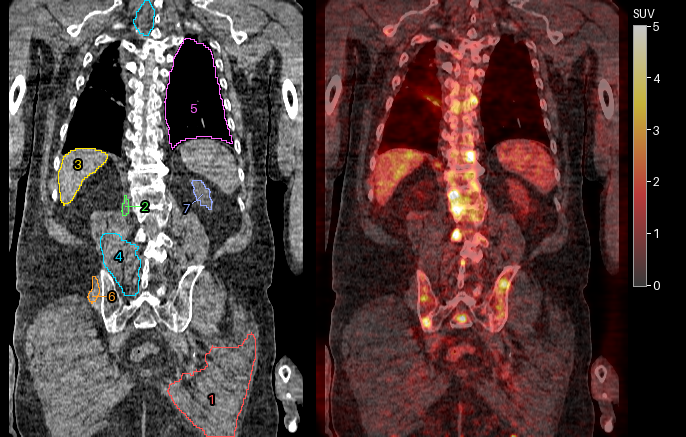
FDG PET/CT, coronal slice; CT on the left, PET fused with CT on the right.
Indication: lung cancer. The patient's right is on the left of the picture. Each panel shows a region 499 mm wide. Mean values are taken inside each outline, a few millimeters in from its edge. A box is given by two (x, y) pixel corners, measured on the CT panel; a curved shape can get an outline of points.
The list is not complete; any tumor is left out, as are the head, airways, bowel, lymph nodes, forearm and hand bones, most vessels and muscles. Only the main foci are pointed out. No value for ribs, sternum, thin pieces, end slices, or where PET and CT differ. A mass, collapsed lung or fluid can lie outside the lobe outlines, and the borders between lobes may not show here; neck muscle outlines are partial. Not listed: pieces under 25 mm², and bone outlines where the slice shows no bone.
The plane lies in the back part of the trunk.
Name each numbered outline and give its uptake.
1: left gluteus maximus, SUVmean 0.5
2: right psoas
3: liver, SUVmean 2.3
4: right deep back muscles, SUVmean 0.7
5: left lower lobe, SUVmean 0.5
6: right gluteus medius
7: left kidney
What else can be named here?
Right lower lobe: (62, 62)-(123, 155); SUVmean 0.7
Left upper lobe: (202, 41)-(209, 48) and (191, 36)-(196, 40)
Right upper lobe: (96, 41)-(119, 63)
Spleen: (180, 139)-(238, 194); SUVmean 1.7
Left deep back muscles: (151, 255)-(187, 282) and (160, 0)-(180, 35); SUVmean 0.8
Right gluteus maximus: (31, 294)-(126, 436); SUVmean 0.4
Left gluteus medius: (194, 272)-(229, 333) and (228, 315)-(248, 338); SUVmean 0.4
Left psoas: (173, 206)-(180, 230)
Left ilium: (172, 264)-(203, 331); SUVmean 1.9 outside the focus
Right ilium: (100, 270)-(120, 331); SUVmean 1.8 outside the focus
Sacrum: (113, 291)-(176, 331); SUVmean 0.9 outside the focus
Left humerus: (282, 79)-(297, 117); SUVmean 0.5
Right humerus: (9, 73)-(24, 115); SUVmean 0.6
Left scapula: outline (194, 0) (217, 0) (212, 1) (206, 7) (208, 9) (216, 9) (220, 13) (227, 15) (231, 19) (232, 29) (235, 32) (245, 32) (245, 38) (242, 42) (236, 44) (227, 18) (211, 12) (210, 14) (204, 8) (195, 5); SUVmean 0.6
Right scapula: outline (114, 0) (119, 0) (120, 3) (112, 10) (109, 10) (107, 14) (101, 14) (100, 12) (99, 14) (93, 14) (81, 24) (76, 37) (69, 35) (67, 31) (69, 24) (82, 23) (90, 11) (104, 11) (113, 5); SUVmean 1.6
Vertebrae (parts of 17 levels): (154, 0)-(160, 8) and (154, 15)-(159, 23) and (175, 23)-(179, 29) and (151, 28)-(160, 38) and (135, 30)-(141, 37) and (142, 36)-(174, 52) and (135, 49)-(148, 59) and (155, 51)-(164, 63) and (138, 64)-(143, 78) and (152, 68)-(157, 82) and (135, 83)-(142, 97) and (149, 84)-(155, 98) and (133, 99)-(142, 113) and (147, 99)-(156, 115) and (133, 116)-(141, 130) and (146, 116)-(156, 132) and (146, 131)-(157, 149) and (133, 133)-(141, 149) and (131, 148)-(164, 168) and (130, 169)-(163, 190) and (131, 186)-(170, 209) and (135, 206)-(169, 226) and (135, 229)-(142, 241) and (144, 233)-(171, 260) and (141, 234)-(144, 241) and (161, 251)-(165, 262) and (143, 259)-(148, 275) and (141, 276)-(146, 288) and (158, 289)-(160, 293); SUVmean 2.3 away from the foci
Right ribs: (112, 23)-(121, 27) and (94, 36)-(109, 44) and (122, 41)-(135, 52) and (83, 53)-(91, 67) and (126, 62)-(135, 74) and (76, 77)-(82, 89) and (129, 77)-(135, 89) and (129, 94)-(135, 104) and (69, 98)-(75, 112) and (128, 111)-(133, 121) and (60, 124)-(67, 140) and (126, 129)-(131, 138) and (126, 148)-(129, 155) and (53, 158)-(58, 170) and (51, 189)-(55, 200)
Left ribs: (191, 24)-(201, 29) and (174, 38)-(182, 44) and (210, 41)-(219, 52) and (166, 54)-(172, 63) and (216, 60)-(222, 70) and (160, 68)-(167, 76) and (220, 79)-(226, 89) and (157, 81)-(164, 91) and (155, 96)-(160, 108) and (224, 99)-(229, 110) and (155, 113)-(159, 123) and (228, 118)-(234, 130) and (157, 129)-(161, 138) and (235, 139)-(239, 153) and (239, 169)-(243, 181) and (239, 199)-(243, 209)
Focal uptake in the spine, at (133, 189)-(143, 200): peak above SUV 5, the top of the scale. Focal uptake in the spine, at (151, 152)-(156, 160): peak above SUV 5, the top of the scale. Focal uptake at the edge of the spine, at (136, 201)-(146, 213): peak above SUV 5, the top of the scale. A focus of increased uptake lies in the spine, at (136, 231)-(142, 237); peak above SUV 5, the top of the scale. There is a focus of increased uptake in the sacrum (peak above SUV 5, the top of the scale), at (143, 315)-(148, 320). There is a focus of increased uptake in the right ilium (peak SUV 4.8 in this picture), at (108, 321)-(111, 325).